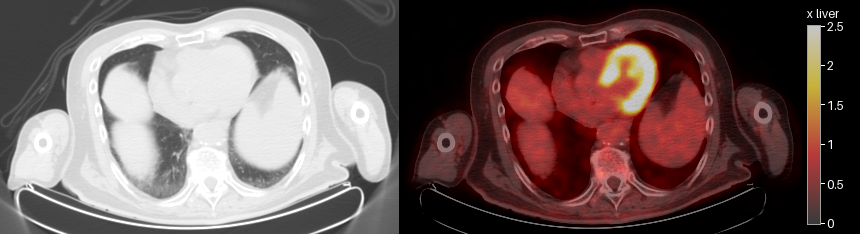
[18F]FDG PET/CT, transverse slice (lung window); CT on the left, PET fused with CT on the right.
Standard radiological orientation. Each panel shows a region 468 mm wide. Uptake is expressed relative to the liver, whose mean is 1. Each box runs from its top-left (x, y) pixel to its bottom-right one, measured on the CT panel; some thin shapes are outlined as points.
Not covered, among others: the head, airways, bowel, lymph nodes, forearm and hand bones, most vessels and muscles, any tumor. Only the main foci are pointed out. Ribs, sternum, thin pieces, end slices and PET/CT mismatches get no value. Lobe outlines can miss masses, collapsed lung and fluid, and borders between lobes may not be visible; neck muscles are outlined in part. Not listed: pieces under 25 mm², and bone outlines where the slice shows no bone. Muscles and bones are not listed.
Lower chest and upper abdomen.
The liver is at (110, 77) to (146, 119) and (119, 126) to (146, 171). Left lower lobe, outline (239, 111) (236, 124) (239, 153) (254, 165) (267, 169) (277, 168) (292, 157) (302, 138) (301, 149) (292, 168) (277, 183) (265, 189) (240, 180) (229, 160) (226, 133) (231, 118) and (292, 82) to (300, 94), mean uptake 0.5 times the liver's. Right lower lobe, (108, 113) to (192, 199), mean uptake 0.4 times the liver's. Right middle lobe: (112, 44) to (161, 85) and outline (105, 78) (101, 98) (107, 109) (118, 118) (110, 132) (107, 132) (103, 121) (100, 93) (98, 92) (98, 88) (101, 87). The left upper lobe is at (225, 31) to (298, 82), mean uptake 0.2 times the liver's. Right upper lobe at outline (124, 50) (127, 50) (127, 52) (119, 56) (107, 75) (102, 79) (100, 87) (98, 87) (98, 76) (103, 61). The spleen is at (239, 82) to (298, 163), mean uptake 0.8 times the liver's. Myocardium, outline (224, 45) (243, 48) (253, 66) (251, 85) (246, 97) (237, 108) (227, 113) (220, 109) (228, 106) (237, 97) (245, 79) (246, 66) (242, 57) (234, 51) (225, 50) (215, 58) (205, 78) (195, 79) (195, 75) (213, 51), peak above 2.5 times the liver's mean, the top of the scale. The left atrium is at (187, 97) to (216, 119), mean uptake 0.8 times the liver's. Right atrium, (148, 72) to (185, 118), mean uptake 0.7 times the liver's. Left ventricle (193, 51) to (245, 108): mean uptake 1.4 times the liver's. Right ventricle, (170, 47) to (214, 76), mean uptake 0.7 times the liver's. Aorta, (196, 123) to (225, 144) and (173, 78) to (180, 89), mean uptake 0.8 times the liver's.